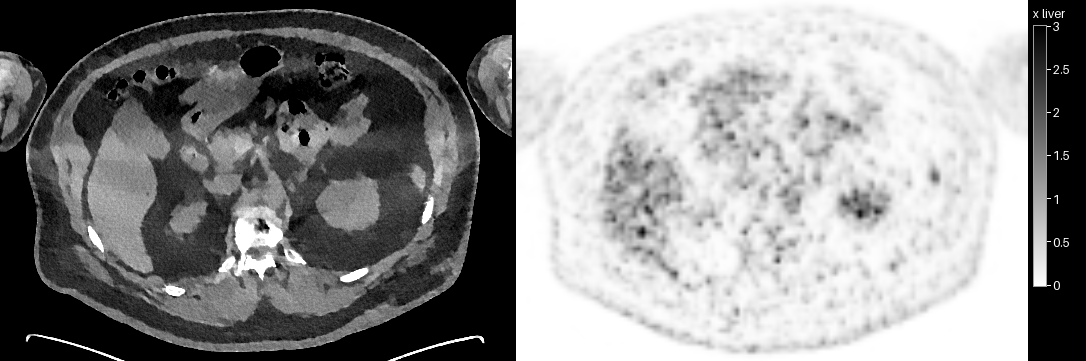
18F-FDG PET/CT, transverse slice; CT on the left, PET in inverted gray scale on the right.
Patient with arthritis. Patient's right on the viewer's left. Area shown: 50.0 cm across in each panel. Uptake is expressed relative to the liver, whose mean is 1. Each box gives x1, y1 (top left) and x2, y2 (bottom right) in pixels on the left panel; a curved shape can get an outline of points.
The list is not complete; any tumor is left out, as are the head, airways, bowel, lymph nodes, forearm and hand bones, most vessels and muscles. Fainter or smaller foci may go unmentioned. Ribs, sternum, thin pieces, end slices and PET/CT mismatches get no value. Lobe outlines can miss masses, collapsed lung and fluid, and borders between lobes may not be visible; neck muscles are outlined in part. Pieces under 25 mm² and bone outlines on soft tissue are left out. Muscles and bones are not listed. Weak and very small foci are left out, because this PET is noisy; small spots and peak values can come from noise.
The slice passes through the abdomen.
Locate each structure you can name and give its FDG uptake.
The left adrenal is at x1=299 y1=170 x2=306 y2=179. The gallbladder is at x1=149 y1=142 x2=168 y2=153. Left kidney, x1=316 y1=177 x2=380 y2=230, about 1.1 x liver. The right kidney is at x1=169 y1=197 x2=206 y2=233. The liver is at x1=87 y1=93 x2=166 y2=272 and x1=181 y1=71 x2=232 y2=100, here 0.9 times the whole liver's mean. Pancreas x1=209 y1=128 x2=248 y2=169: about 0.7 x liver. The stomach with its contents is at outline 255,44 278,48 281,66 262,75 249,100 231,115 208,126 186,126 183,119 187,111 232,84 236,80 239,54, about 0.6 x liver; in or next to it: up to 2.2 x liver. Aorta, x1=262 y1=182 x2=284 y2=206, about 1.1 x liver. IVC, x1=213 y1=171 x2=240 y2=193, about 0.9 x liver. Portal or splenic vein: x1=233 y1=136 x2=249 y2=152.
Increased uptake in or close to the left kidney lies at x1=340 y1=209 x2=347 y2=217; up to 2.8 x liver.